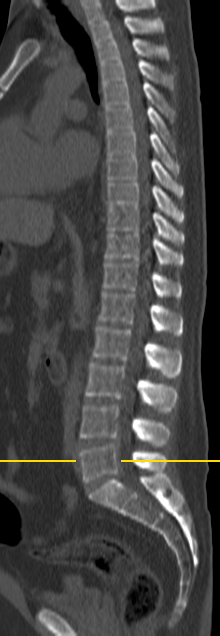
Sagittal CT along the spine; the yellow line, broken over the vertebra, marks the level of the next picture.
The line runs through the body of L5.
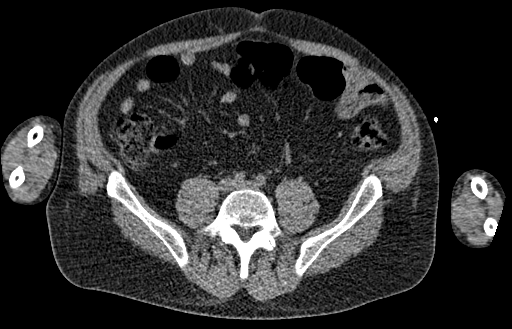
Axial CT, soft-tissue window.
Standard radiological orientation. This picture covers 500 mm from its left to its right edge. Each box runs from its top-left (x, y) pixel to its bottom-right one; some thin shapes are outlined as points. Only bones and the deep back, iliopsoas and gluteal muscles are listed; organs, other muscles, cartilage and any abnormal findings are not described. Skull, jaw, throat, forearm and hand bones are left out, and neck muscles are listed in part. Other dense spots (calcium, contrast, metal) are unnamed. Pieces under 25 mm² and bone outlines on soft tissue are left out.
| Structure | Location |
|---|---|
| L5 | (203, 190) to (280, 277) |
| left iliac bone | outline (369, 175) (376, 176) (380, 184) (380, 195) (373, 206) (329, 241) (298, 275) (295, 264) (300, 257) (301, 244) (327, 232) (345, 218) (361, 184) |
| right iliac bone | outline (114, 170) (119, 171) (143, 209) (176, 230) (182, 238) (188, 256) (185, 266) (178, 264) (171, 250) (150, 227) (122, 201) (109, 195) (107, 181) |
| left paraspinal muscles | (251, 255) to (293, 297) |
| right paraspinal muscles | (191, 242) to (237, 294) |
| left gluteus medius | outline (375, 205) (382, 210) (382, 218) (374, 240) (339, 266) (325, 272) (312, 271) (312, 264) (324, 248) (350, 230) |
| right gluteus medius | outline (112, 202) (122, 205) (154, 233) (165, 245) (170, 258) (161, 260) (127, 237) (112, 215) |
| left psoas muscle | (275, 181) to (314, 229) |
| left iliacus muscle | (345, 190) to (354, 209) and (311, 228) to (317, 234) |
| right psoas muscle | (177, 178) to (217, 224) |